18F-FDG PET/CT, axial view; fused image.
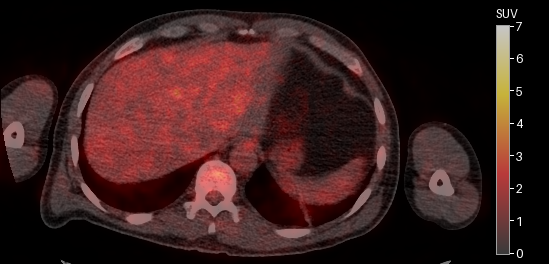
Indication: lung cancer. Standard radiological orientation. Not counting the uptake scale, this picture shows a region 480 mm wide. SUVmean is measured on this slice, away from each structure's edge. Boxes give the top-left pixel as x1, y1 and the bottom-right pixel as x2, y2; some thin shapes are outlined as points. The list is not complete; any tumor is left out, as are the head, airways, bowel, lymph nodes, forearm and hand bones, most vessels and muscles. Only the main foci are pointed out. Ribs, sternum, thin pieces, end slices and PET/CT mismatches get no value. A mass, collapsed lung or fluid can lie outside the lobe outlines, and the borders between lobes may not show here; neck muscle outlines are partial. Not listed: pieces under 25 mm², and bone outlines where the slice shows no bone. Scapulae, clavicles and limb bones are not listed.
Lower chest and upper abdomen.
[{"structure": "liver", "location": "x1=83 y1=41 x2=288 y2=182", "uptake": "SUVmean 1.7"}, {"structure": "left lower lobe", "location": "x1=246 y1=168 x2=347 y2=225", "uptake": "SUVmean 0.5"}, {"structure": "right lower lobe", "location": "outline 80,154 88,170 104,183 127,189 163,183 199,163 188,184 171,202 154,210 131,211 107,204 94,193 81,171", "uptake": "SUVmean 0.6"}, {"structure": "spleen", "location": "x1=277 y1=158 x2=364 y2=202", "uptake": "SUVmean 1.2"}, {"structure": "stomach", "location": "x1=271 y1=140 x2=303 y2=168", "uptake": "SUVmean 1.5"}, {"structure": "aorta", "location": "x1=229 y1=144 x2=256 y2=171", "uptake": "SUVmean 1.3"}, {"structure": "inferior vena cava", "location": "x1=203 y1=137 x2=219 y2=148"}, {"structure": "left deep back muscles", "location": "x1=218 y1=215 x2=271 y2=245", "uptake": "SUVmean 0.7"}, {"structure": "right deep back muscles", "location": "x1=157 y1=211 x2=208 y2=234", "uptake": "SUVmean 0.6"}, {"structure": "vertebrae (parts of two levels)", "location": "x1=184 y1=160 x2=238 y2=221 and x1=209 y1=223 x2=214 y2=231", "uptake": "SUVmean 2.1"}, {"structure": "right ribs", "location": "x1=115 y1=38 x2=140 y2=57 and x1=78 y1=83 x2=93 y2=114 and x1=72 y1=135 x2=77 y2=163 and x1=81 y1=183 x2=103 y2=210 and x1=126 y1=214 x2=148 y2=224"}, {"structure": "left ribs", "location": "x1=349 y1=60 x2=360 y2=73 and x1=374 y1=98 x2=384 y2=122 and x1=378 y1=146 x2=385 y2=168 and x1=346 y1=188 x2=370 y2=216 and x1=277 y1=229 x2=310 y2=236"}]